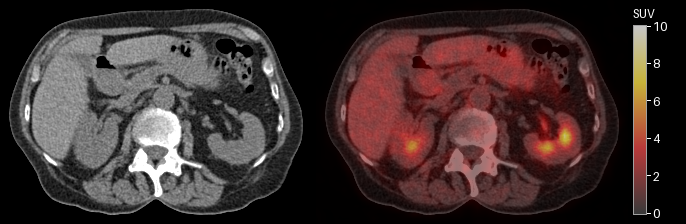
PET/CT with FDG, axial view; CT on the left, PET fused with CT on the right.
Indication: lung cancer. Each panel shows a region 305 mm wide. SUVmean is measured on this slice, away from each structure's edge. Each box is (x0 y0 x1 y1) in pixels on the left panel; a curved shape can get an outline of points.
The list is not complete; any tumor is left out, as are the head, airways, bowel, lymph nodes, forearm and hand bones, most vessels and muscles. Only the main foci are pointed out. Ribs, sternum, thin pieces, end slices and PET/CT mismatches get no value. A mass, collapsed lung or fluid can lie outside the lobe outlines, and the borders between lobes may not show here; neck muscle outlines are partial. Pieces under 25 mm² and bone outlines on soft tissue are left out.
The slice passes through the abdomen.
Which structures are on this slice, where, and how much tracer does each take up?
[{"structure": "gallbladder", "location": "(73 54 93 73)"}, {"structure": "left kidney", "location": "(206 113 264 164)", "uptake": "mean SUV 3.5"}, {"structure": "right kidney", "location": "(74 113 118 167)", "uptake": "mean SUV 3.0"}, {"structure": "liver", "location": "(31 36 101 158) and (106 34 179 66)", "uptake": "mean SUV 2.3"}, {"structure": "pancreas", "location": "(123 65 207 92)", "uptake": "mean SUV 1.8"}, {"structure": "stomach with its contents", "location": "(156 40 215 82)", "uptake": "mean SUV 2.6"}, {"structure": "aorta", "location": "(153 87 173 107)", "uptake": "mean SUV 1.5"}, {"structure": "IVC", "location": "(119 93 136 106)"}, {"structure": "left paraspinal muscles", "location": "(165 170 219 203)", "uptake": "mean SUV 0.9"}, {"structure": "right paraspinal muscles", "location": "(88 173 149 203)", "uptake": "mean SUV 1.1"}, {"structure": "left psoas muscle", "location": "(183 123 192 152)"}, {"structure": "right psoas muscle", "location": "(123 130 129 152)"}, {"structure": "vertebrae (parts of two levels)", "location": "outline 152,109 176,116 180,127 176,154 200,167 184,163 180,165 180,174 174,174 171,162 164,158 167,154 165,146 140,143 138,139 147,138 157,131 152,126 155,118 144,115 and (129 149 145 171) and outline 143,161 150,165 155,172 160,165 166,162 173,170 161,172 157,176 160,187 159,195 155,195 154,181 151,176 138,169"}, {"structure": "right ribs", "location": "(25 105 28 119) and (43 153 56 164)"}, {"structure": "left ribs", "location": "(263 68 272 73) and (271 83 278 96) and (279 114 282 129) and (254 154 266 166)"}]
Increased uptake in or close to the left kidney lies at (221 141 238 154) and (242 126 256 146); highest among them: SUV up to 8.1 here. On PET there is increased uptake at (89 139 103 153), in or next to the right kidney (SUV up to 5.9 here).